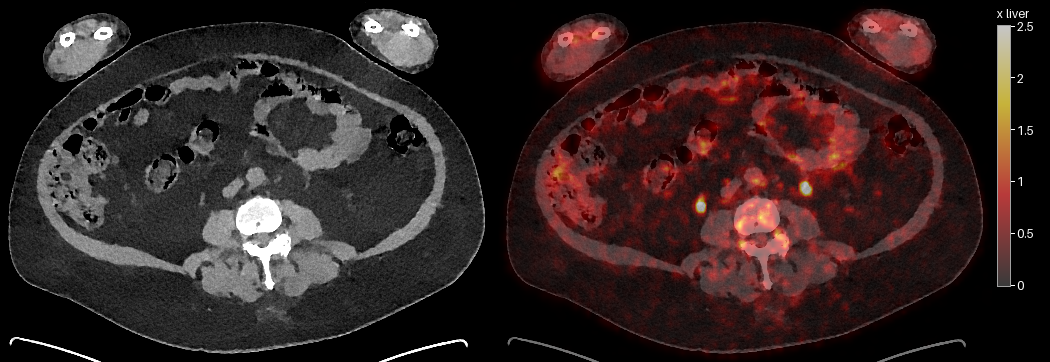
18F-FDG PET/CT, transverse slice; left: CT; right: fused PET/CT.
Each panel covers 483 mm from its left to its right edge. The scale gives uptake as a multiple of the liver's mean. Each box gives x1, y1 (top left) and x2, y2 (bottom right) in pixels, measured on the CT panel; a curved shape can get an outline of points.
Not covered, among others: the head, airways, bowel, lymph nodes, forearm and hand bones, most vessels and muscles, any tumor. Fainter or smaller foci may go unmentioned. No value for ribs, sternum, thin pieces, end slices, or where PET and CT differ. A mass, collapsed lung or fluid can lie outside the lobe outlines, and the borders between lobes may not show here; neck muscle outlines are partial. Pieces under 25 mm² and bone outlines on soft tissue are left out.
Abdominal level.
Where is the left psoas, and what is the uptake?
At x1=284 y1=202 x2=320 y2=238; mean uptake 0.3 times the liver's.
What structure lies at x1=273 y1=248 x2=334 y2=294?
Left deep back muscles, mean uptake 0.3 times the liver's.
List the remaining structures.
Right psoas: x1=205 y1=211 x2=234 y2=247; mean uptake 0.3 times the liver's
Right deep back muscles: x1=204 y1=259 x2=263 y2=298; mean uptake 0.3 times the liver's
Inferior vena cava: x1=222 y1=178 x2=242 y2=197
Aorta: x1=246 y1=166 x2=265 y2=185; mean uptake 0.8 times the liver's
Vertebrae (parts of two levels): x1=236 y1=198 x2=282 y2=234 and x1=280 y1=235 x2=290 y2=255 and outline 277,240 282,247 282,254 276,252 268,260 268,272 273,283 273,286 268,288 265,267 258,255 249,254 248,246 252,244 265,249; mean uptake 0.9 times the liver's
There is increased uptake outside the named organs at x1=303 y1=182 x2=312 y2=194 and x1=198 y1=201 x2=206 y2=211 (brightest of these: peak above 2.5 times the liver's mean, the top of the scale).